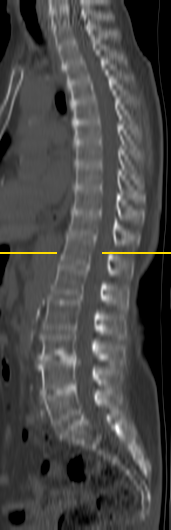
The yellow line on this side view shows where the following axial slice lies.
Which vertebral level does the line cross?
Level: T12.
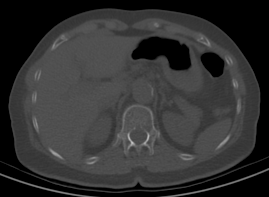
Transverse CT slice, bone window.
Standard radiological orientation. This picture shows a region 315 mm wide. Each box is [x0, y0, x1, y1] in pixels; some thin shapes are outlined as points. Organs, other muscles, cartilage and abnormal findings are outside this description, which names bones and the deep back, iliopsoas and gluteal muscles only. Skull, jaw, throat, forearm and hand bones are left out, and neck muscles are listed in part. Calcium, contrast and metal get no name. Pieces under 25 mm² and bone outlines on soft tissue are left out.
| Structure | Location |
|---|---|
| T12 vertebra | [121, 105, 155, 154] |
| left 6th rib | [199, 36, 209, 46] |
| left 7th rib | [225, 56, 232, 65] |
| left 8th rib | [233, 79, 237, 88] |
| left 9th rib | [237, 99, 240, 112] |
| left 10th rib | [217, 135, 229, 148] |
| left 11th rib | [179, 154, 193, 159] |
| left 12th rib | [156, 132, 159, 138] |
| right 6th rib | [51, 41, 58, 49] |
| right 7th rib | [35, 70, 40, 80] |
| right 8th rib | [32, 92, 35, 101] |
| right 9th rib | [32, 116, 37, 131] |
| right 10th rib | [49, 148, 61, 158] |
| right 11th rib | [85, 157, 98, 163] |
| right 12th rib | [114, 135, 120, 145] |
| left deep back muscles | [144, 148, 182, 171] |
| right deep back muscles | [91, 150, 134, 172] |